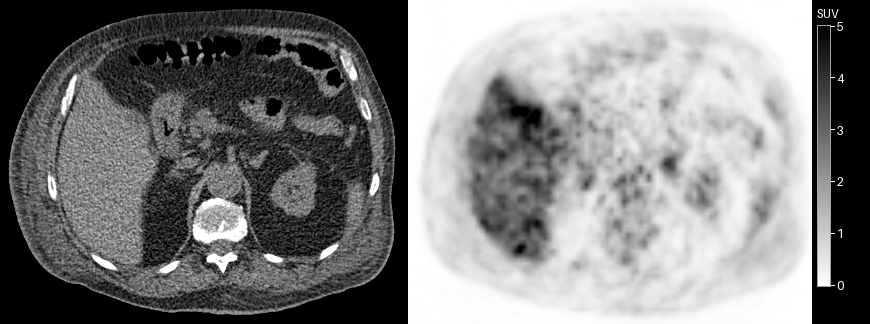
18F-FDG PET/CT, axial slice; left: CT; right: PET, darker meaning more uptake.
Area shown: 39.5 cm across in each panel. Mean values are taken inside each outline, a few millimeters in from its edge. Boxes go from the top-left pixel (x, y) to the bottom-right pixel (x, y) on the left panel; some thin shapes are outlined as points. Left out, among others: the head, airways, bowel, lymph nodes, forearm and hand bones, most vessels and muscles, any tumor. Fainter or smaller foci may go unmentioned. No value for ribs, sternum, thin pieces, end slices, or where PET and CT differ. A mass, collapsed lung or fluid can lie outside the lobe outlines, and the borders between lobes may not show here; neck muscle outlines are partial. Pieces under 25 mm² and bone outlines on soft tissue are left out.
Abdominal level.
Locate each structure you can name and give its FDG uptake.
[{"structure": "left adrenal gland", "location": "(249, 150) to (267, 167)"}, {"structure": "right adrenal gland", "location": "(169, 168) to (179, 177)"}, {"structure": "left kidney", "location": "(271, 162) to (316, 215)", "uptake": "SUVmean about 1.7"}, {"structure": "liver", "location": "(57, 78) to (157, 264)", "uptake": "SUVmean about 3.1 outside the focus"}, {"structure": "pancreas", "location": "(188, 108) to (213, 138)", "uptake": "SUVmean about 1.3"}, {"structure": "spleen", "location": "(348, 182) to (364, 218)", "uptake": "SUVmean about 2.3"}, {"structure": "stomach", "location": "(164, 95) to (182, 111)"}, {"structure": "aorta", "location": "(208, 165) to (242, 197)", "uptake": "SUVmean about 2.1"}, {"structure": "inferior vena cava", "location": "(175, 158) to (199, 167)"}, {"structure": "portal and splenic vein", "location": "(206, 118) to (227, 131)"}, {"structure": "left deep back muscles", "location": "(228, 259) to (305, 291)", "uptake": "SUVmean about 0.7"}, {"structure": "right deep back muscles", "location": "(135, 264) to (217, 294)", "uptake": "SUVmean about 0.6"}, {"structure": "vertebrae (parts of two levels)", "location": "(200, 198) to (230, 209) and (194, 221) to (247, 241) and (208, 253) to (236, 272)"}, {"structure": "right ribs", "location": "(47, 172) to (56, 197) and (92, 255) to (114, 268) and (160, 262) to (177, 272)"}, {"structure": "left ribs", "location": "(351, 70) to (356, 78) and (360, 99) to (370, 118) and (371, 173) to (379, 194) and (321, 244) to (337, 257) and (265, 255) to (282, 261)"}]
Focal uptake in the liver, at (102, 106) to (131, 127): peak over SUV 5, where the scale ends.